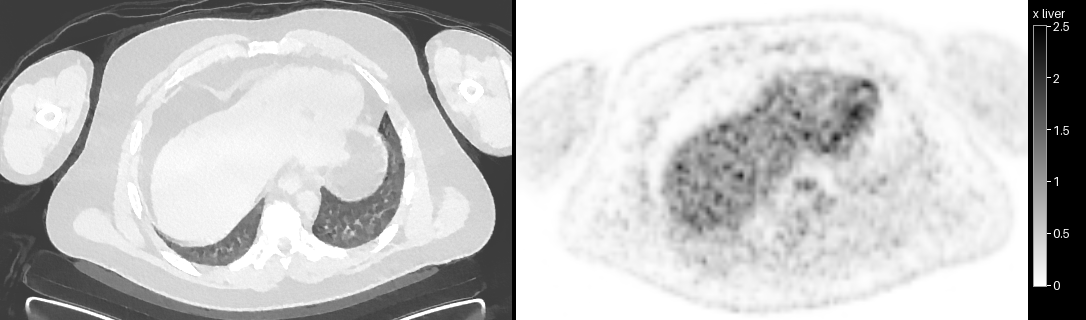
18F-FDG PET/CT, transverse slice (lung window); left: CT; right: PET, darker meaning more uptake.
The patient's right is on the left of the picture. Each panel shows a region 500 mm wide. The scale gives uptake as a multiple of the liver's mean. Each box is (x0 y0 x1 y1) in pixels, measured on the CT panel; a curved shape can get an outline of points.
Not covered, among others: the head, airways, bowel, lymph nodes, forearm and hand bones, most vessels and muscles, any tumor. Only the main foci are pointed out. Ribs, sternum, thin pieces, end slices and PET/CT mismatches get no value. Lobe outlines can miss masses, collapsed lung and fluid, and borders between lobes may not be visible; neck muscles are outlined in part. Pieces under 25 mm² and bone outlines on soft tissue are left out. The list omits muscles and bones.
Lower chest and upper abdomen.
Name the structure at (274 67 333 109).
Right ventricle, mean uptake 0.7 times the liver's.
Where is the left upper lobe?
At (379 110 400 142).
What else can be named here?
Right lower lobe: outline 262,199 263,209 251,246 228,264 209,266 186,260 169,248 156,232 178,246 192,249 214,246 225,239; mean uptake 0.4 times the liver's
Left ventricle: (328 82 356 115); mean uptake 1.1 times the liver's
Left lower lobe: (312 143 404 248); mean uptake 0.3 times the liver's
Inferior vena cava: (253 182 267 194)
Liver: (150 90 317 245); here 1.0 times the whole liver's mean
Myocardium: (308 76 362 146); mean uptake 1.2 times the liver's
Aorta: (298 192 318 212); mean uptake 0.8 times the liver's